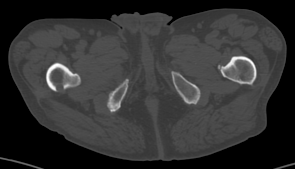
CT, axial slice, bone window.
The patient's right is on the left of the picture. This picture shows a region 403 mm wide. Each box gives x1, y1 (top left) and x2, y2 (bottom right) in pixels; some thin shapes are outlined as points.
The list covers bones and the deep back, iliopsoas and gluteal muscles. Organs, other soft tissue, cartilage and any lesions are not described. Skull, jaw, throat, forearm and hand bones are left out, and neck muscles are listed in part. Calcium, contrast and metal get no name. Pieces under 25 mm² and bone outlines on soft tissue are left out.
Pelvis.
Labeled structures:
- Left ischiopubic ramus and ischium: x1=171 y1=71 x2=199 y2=104
- Right ischiopubic ramus and ischium: x1=107 y1=78 x2=128 y2=111
- Left femur: x1=218 y1=55 x2=256 y2=85
- Right femur: x1=46 y1=62 x2=80 y2=91
- Left gluteus maximus: x1=174 y1=94 x2=255 y2=149
- Right gluteus maximus: x1=47 y1=104 x2=141 y2=149